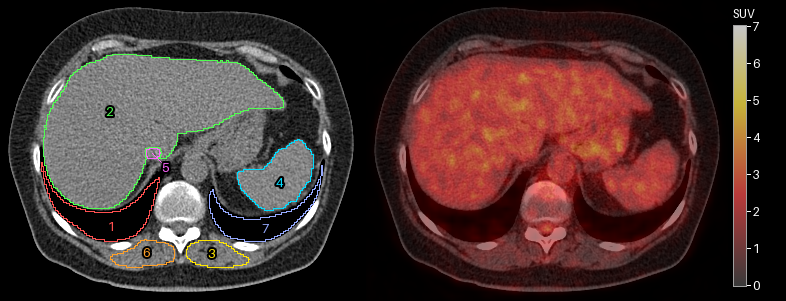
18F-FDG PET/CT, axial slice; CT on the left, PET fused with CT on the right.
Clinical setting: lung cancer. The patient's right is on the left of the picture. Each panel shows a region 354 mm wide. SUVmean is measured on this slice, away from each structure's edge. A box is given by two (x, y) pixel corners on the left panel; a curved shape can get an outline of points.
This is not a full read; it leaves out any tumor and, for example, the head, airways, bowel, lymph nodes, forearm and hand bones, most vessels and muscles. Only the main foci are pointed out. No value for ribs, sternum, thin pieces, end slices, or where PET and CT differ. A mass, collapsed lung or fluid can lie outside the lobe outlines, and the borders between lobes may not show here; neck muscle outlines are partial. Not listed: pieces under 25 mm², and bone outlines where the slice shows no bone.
Lower chest and upper abdomen.
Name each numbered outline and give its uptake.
1: right lower lobe, SUVmean 0.7
2: liver, SUVmean 2.5
3: left deep back muscles, SUVmean 0.9
4: spleen, SUVmean 2.3
5: inferior vena cava
6: right deep back muscles, SUVmean 1.0
7: left lower lobe, SUVmean 0.7
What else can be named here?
Left upper lobe: (283, 66)-(294, 76)
Stomach: (195, 109)-(265, 170); SUVmean 2.7; within 1 cm of its outline or inside it: peak SUV 4.1 in this picture
Aorta: (181, 156)-(206, 182); SUVmean 2.3
Vertebrae (parts of two levels): (158, 182)-(199, 201) and (160, 226)-(171, 233) and (187, 226)-(197, 231) and (160, 232)-(199, 252)
Right ribs: (47, 80)-(63, 102) and (33, 145)-(39, 170) and (52, 211)-(74, 235) and (110, 242)-(129, 248)
Left ribs: (304, 79)-(319, 98) and (323, 129)-(330, 153) and (297, 200)-(319, 228) and (232, 243)-(259, 250)